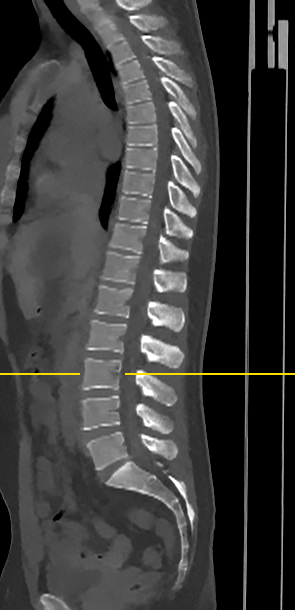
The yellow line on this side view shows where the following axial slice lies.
The line crosses the L3 vertebral body.
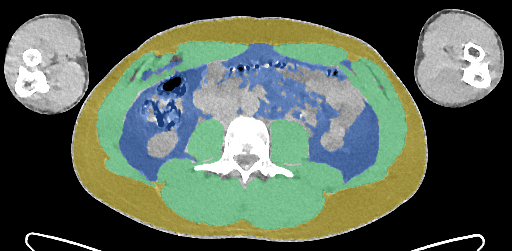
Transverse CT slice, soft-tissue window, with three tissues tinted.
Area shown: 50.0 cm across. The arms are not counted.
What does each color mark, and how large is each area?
Blue: visceral fat, 119 cm²
Yellow: subcutaneous fat, 166 cm²
Green: skeletal muscle, 202 cm²